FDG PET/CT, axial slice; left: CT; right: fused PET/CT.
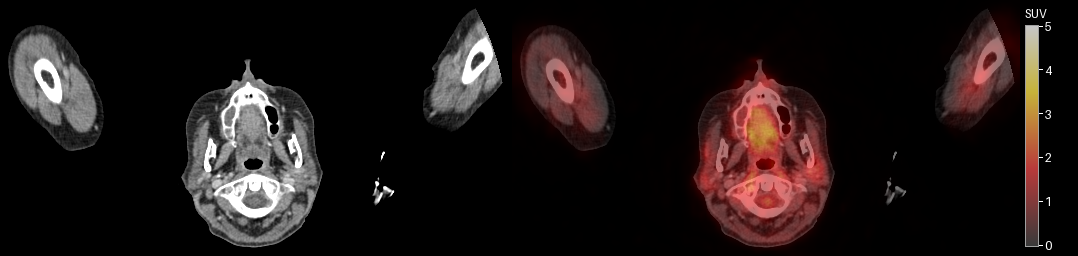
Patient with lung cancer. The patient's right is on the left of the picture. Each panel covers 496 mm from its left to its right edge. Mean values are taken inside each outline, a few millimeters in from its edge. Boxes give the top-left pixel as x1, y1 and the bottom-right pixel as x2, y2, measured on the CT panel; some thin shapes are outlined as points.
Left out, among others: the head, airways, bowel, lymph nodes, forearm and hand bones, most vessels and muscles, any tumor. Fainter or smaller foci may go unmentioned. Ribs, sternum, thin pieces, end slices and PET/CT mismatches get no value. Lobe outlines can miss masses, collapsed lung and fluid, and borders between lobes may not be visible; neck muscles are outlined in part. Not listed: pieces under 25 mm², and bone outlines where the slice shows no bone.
Level of the upper cervical spine.
Left humerus, x1=462 y1=38 x2=491 y2=85, SUVmean 1.0. The right humerus is at x1=34 y1=57 x2=61 y2=104, SUVmean 1.0. The cervical vertebrae (parts of two levels) are at x1=214 y1=175 x2=279 y2=217 and x1=249 y1=178 x2=259 y2=191 and x1=284 y1=186 x2=294 y2=192, SUVmean 1.7.
A focus of increased uptake lies at the level of the upper neck, over 4 cm in front of the spine, near the midline, at x1=236 y1=122 x2=263 y2=145; peak SUV 3.1 in this picture.